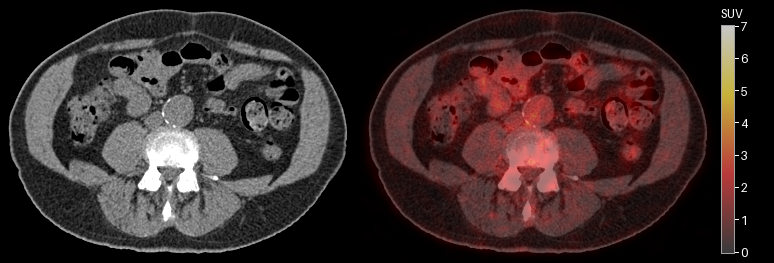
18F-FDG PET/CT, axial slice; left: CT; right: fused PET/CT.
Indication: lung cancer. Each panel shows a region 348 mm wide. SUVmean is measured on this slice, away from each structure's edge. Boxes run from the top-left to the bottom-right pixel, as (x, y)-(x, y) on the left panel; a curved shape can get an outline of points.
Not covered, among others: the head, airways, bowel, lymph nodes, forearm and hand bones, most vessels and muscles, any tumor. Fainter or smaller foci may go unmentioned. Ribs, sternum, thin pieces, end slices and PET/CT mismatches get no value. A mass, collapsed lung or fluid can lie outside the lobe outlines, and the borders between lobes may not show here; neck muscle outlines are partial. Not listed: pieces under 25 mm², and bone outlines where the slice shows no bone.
Abdominal level.
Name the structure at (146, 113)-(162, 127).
Inferior vena cava.
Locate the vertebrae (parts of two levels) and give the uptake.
At (138, 133)-(199, 190) and (209, 176)-(217, 179) and (147, 179)-(159, 190) and (178, 180)-(189, 192) and (163, 203)-(169, 218); SUVmean 1.7.
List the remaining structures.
Right deep back muscles: (100, 185)-(160, 233); SUVmean 0.8
Right psoas: (104, 122)-(145, 170); SUVmean 1.1
Left psoas: (198, 130)-(234, 173); SUVmean 1.0
Left deep back muscles: (177, 185)-(237, 233); SUVmean 0.9
Aorta: (163, 96)-(193, 125); SUVmean 2.1